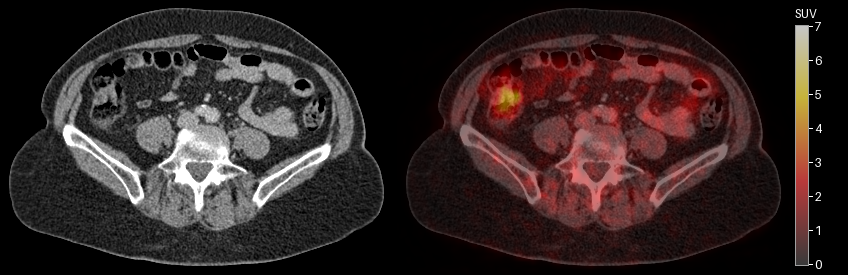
18F-FDG PET/CT, axial view; left: CT; right: fused PET/CT.
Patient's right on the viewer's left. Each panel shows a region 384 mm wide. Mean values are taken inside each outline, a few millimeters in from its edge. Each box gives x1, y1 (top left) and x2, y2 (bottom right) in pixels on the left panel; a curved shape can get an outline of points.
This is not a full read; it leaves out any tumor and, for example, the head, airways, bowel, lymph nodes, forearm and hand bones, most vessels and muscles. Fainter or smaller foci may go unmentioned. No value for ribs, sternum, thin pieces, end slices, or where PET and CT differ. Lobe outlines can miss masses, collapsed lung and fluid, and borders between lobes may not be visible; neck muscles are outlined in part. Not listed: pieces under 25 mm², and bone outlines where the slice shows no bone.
Level of the iliac crests.
The left common iliac artery is at x1=206 y1=111 x2=218 y2=121. Right common iliac artery: x1=194 y1=105 x2=208 y2=117. Inferior vena cava: x1=186 y1=113 x2=194 y2=118. Left deep back muscles, x1=206 y1=190 x2=251 y2=227, SUVmean 1.0. Right deep back muscles, x1=146 y1=181 x2=191 y2=224, SUVmean 1.2. Left gluteus medius at outline 311,168 316,170 315,177 296,189 275,197 275,193 283,185. Right gluteus medius outline 71,147 85,151 105,165 121,182 124,188 121,197 78,167 69,157: SUVmean 0.6. Left psoas x1=234 y1=127 x2=267 y2=157: SUVmean 1.1. Right psoas, x1=137 y1=118 x2=171 y2=150, SUVmean 1.0. The right iliacus is at x1=95 y1=139 x2=130 y2=163. Left ilium, outline 326,142 330,144 330,153 324,160 294,173 268,196 261,207 252,201 263,179, SUVmean 0.9. The right ilium is at outline 68,122 111,158 138,173 144,193 138,204 132,203 125,185 102,161 82,147 66,143 63,125, SUVmean 1.1. Vertebra, outline 183,130 191,131 214,147 224,145 228,160 245,170 245,173 233,177 211,181 202,191 199,210 195,209 191,185 174,181 177,174 173,170 159,167 171,157, SUVmean 1.4.
Further areas of uptake in the abdomen or pelvis: x1=105 y1=91 x2=121 y2=107; peak SUV 4.9 in this picture.